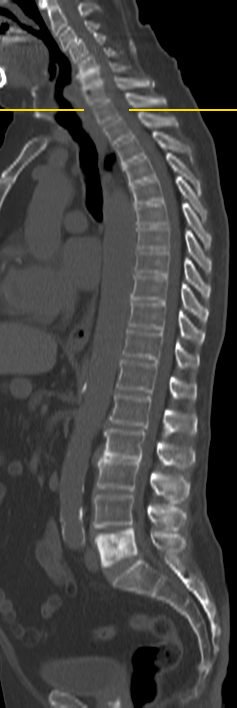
The yellow line on this side view shows where the following axial slice lies.
The slice is at T1.
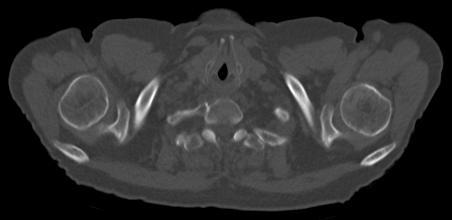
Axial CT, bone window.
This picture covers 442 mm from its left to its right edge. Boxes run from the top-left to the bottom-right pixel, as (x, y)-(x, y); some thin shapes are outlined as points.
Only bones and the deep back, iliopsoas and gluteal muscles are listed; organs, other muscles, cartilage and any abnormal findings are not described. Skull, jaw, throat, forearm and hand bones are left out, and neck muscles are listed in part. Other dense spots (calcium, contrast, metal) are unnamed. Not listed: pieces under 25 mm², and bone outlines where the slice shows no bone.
Structures:
T1 vertebra: (205, 99)-(243, 123) and (204, 135)-(217, 144)
Part of T2: (233, 128)-(263, 151) and (184, 133)-(203, 149) and (202, 128)-(214, 135)
Left 1st rib: (274, 107)-(289, 121)
Left 2nd rib: (253, 128)-(287, 144)
Right 1st rib: (167, 109)-(198, 124)
Right 2nd rib: (175, 134)-(190, 144)
Left clavicle: outline (285, 72) (292, 74) (301, 84) (313, 110) (314, 130) (290, 90) (284, 77)
Right clavicle: (131, 76)-(160, 130)
Left humerus: (340, 83)-(391, 137)
Right humerus: (58, 74)-(108, 131)
Left scapula: (319, 106)-(359, 148) and (361, 143)-(394, 166)
Right scapula: (88, 103)-(129, 143) and (55, 142)-(88, 163)
Left deep back muscles: (230, 147)-(263, 175)
Right deep back muscles: (185, 145)-(217, 175)